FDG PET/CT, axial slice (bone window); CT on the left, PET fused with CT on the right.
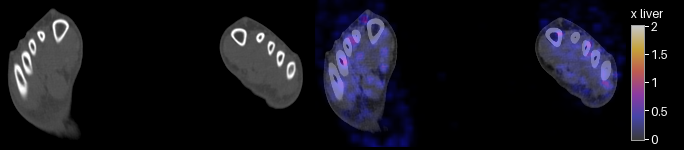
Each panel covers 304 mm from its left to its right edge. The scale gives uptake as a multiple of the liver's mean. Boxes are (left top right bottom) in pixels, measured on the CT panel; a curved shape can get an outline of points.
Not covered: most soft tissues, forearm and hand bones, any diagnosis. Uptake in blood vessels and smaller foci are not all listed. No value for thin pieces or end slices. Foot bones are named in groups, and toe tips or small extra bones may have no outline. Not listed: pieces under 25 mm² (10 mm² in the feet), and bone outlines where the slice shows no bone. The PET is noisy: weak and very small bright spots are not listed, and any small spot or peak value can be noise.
Ankle or foot level.
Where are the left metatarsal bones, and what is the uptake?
At (267 41 284 67) and (231 28 247 46) and (285 61 295 80) and (256 32 264 42); mean uptake 0.3 times the liver's.
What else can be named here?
Right metatarsal bones: outline 39,30 45,37 42,42 36,41 33,73 27,77 28,94 23,99 13,67 21,61 28,41 36,39 and (52 18 68 43); mean uptake 0.3 times the liver's